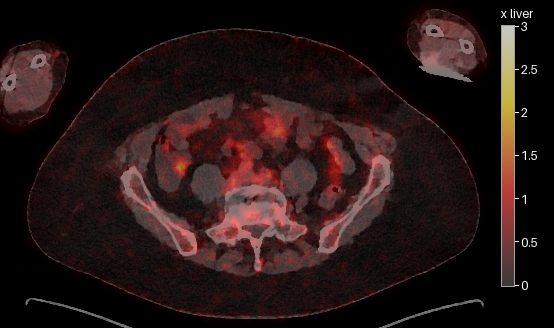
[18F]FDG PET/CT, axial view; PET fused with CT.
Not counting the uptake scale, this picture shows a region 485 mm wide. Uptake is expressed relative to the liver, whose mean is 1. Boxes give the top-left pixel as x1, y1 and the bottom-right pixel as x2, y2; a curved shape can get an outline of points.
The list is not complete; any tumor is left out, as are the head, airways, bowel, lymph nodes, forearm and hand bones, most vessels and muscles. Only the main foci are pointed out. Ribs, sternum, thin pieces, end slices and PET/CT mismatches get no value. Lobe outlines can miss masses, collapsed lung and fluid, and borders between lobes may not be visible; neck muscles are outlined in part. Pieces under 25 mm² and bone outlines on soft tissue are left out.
Level of the iliac crests.
Outlined structures:
- Left common iliac artery: x1=260 y1=167 x2=271 y2=179
- Right common iliac artery: x1=238 y1=161 x2=253 y2=174
- Left common iliac vein: x1=243 y1=175 x2=270 y2=183
- Right common iliac vein: x1=226 y1=170 x2=243 y2=188
- Left deep back muscles: x1=263 y1=246 x2=317 y2=273; mean uptake 0.3 times the liver's
- Right deep back muscles: x1=197 y1=246 x2=251 y2=274; mean uptake 0.3 times the liver's
- Left gluteus medius: outline 381,193 385,193 385,202 379,216 345,242 343,237 352,221 369,201; mean uptake 0.2 times the liver's
- Right gluteus medius: outline 127,201 142,207 165,229 170,235 171,246 164,245 135,220 127,208; mean uptake 0.2 times the liver's
- Left psoas: x1=281 y1=161 x2=314 y2=197; mean uptake 0.2 times the liver's
- Right psoas: x1=192 y1=166 x2=223 y2=202; mean uptake 0.1 times the liver's
- Right iliacus: x1=163 y1=210 x2=185 y2=225
- Left ilium: outline 378,152 389,160 389,182 341,231 335,250 329,254 319,253 321,229 343,218 364,194 370,178 371,160; mean uptake 0.4 times the liver's
- Right ilium: outline 130,165 134,165 142,175 149,198 158,210 170,222 194,234 195,254 183,256 179,253 167,229 127,194 123,171; mean uptake 0.5 times the liver's
- Sacrum: x1=206 y1=200 x2=306 y2=257; mean uptake 0.6 times the liver's